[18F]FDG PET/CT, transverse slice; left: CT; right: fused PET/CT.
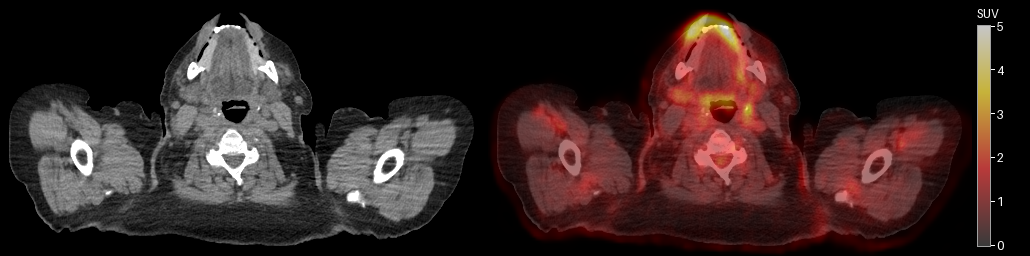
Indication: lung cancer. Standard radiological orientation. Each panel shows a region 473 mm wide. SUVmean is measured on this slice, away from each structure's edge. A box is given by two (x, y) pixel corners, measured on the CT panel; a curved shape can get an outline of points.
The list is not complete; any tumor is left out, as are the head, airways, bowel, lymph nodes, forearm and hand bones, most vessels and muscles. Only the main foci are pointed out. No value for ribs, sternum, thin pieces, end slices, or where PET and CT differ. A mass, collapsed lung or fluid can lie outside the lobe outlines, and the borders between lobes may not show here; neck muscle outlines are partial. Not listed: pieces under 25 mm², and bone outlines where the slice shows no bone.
Level of the middle cervical spine.
| Structure | Location | Uptake |
|---|---|---|
| left deep back muscles (part) | (245, 172)-(256, 187) | - |
| left humerus | (374, 148)-(403, 183) | SUVmean 0.9 |
| right humerus | (70, 139)-(92, 174) | SUVmean 0.8 |
| left scapula | (348, 192)-(363, 203) | - |
| cervical vertebrae (parts of two levels) | (222, 130)-(242, 145) and outline (221, 143) (233, 149) (245, 143) (248, 152) (253, 148) (257, 151) (257, 158) (241, 169) (240, 183) (223, 165) (210, 164) (207, 160) (209, 150) (218, 152) | SUVmean 1.5 |
There is a focus of increased uptake at the level of the middle of the neck, over 4 cm in front of the spine, near the midline (peak above SUV 5, the top of the scale), at (230, 22)-(245, 41). There is a focus of increased uptake at the level of the middle of the neck, over 4 cm in front of the spine (peak SUV 4.6 in this picture), at (210, 17)-(224, 23). Focal uptake at the level of the middle of the neck, over 4 cm in front of the spine, at (200, 25)-(208, 35): peak SUV 4.4 in this picture.